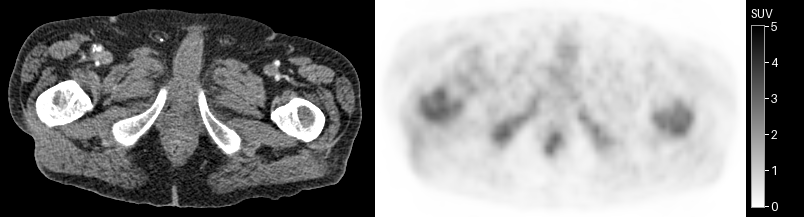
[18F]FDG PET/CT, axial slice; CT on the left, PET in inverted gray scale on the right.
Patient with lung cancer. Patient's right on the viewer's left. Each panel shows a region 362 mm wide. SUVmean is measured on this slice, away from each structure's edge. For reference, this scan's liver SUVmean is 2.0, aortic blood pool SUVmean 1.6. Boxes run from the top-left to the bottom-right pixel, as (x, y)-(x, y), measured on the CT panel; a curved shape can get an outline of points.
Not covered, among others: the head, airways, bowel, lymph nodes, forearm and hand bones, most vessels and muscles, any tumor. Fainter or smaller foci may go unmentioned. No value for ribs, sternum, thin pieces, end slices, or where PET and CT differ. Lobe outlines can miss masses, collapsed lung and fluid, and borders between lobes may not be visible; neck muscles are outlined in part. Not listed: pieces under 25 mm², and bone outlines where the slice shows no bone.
Pelvic level.
| Structure | Location | Uptake |
|---|---|---|
| left gluteus maximus | (211, 152)-(324, 191) | SUVmean about 0.6 |
| right gluteus maximus | (35, 131)-(144, 185) | SUVmean about 0.7 |
| right iliopsoas | (72, 69)-(88, 82) | - |
| left inferior pubic (ischiopubic) ramus and ischium | outline (198, 89) (204, 92) (210, 113) (239, 137) (239, 148) (233, 153) (226, 153) (218, 147) (206, 128) (198, 105) | SUVmean about 1.8 |
| right inferior pubic (ischiopubic) ramus and ischium | outline (163, 88) (167, 91) (164, 104) (150, 127) (133, 144) (118, 142) (112, 131) (115, 123) (150, 109) | SUVmean about 2.3 |
| left femur | (272, 98)-(324, 141) | SUVmean about 2.1 |
| right femur | (36, 80)-(92, 126) | SUVmean about 2.3 |